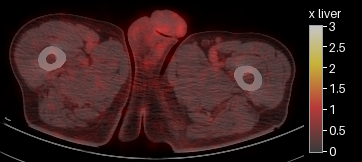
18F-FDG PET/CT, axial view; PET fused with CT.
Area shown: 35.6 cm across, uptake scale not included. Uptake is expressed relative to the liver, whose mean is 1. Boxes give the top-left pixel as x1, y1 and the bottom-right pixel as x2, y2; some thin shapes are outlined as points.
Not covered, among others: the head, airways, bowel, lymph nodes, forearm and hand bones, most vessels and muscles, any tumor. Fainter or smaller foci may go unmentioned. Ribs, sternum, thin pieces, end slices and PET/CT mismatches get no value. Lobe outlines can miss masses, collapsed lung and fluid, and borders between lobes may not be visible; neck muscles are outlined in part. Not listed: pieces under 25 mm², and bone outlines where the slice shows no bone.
Level of the upper thighs, below the pelvic bones.
Left gluteus maximus, x1=189 y1=99 x2=253 y2=137, mean uptake 0.3 times the liver's. Right gluteus maximus, x1=45 y1=95 x2=67 y2=122, mean uptake 0.3 times the liver's. Left femur x1=234 y1=65 x2=261 y2=91: mean uptake 0.3 times the liver's. Right femur x1=38 y1=46 x2=65 y2=70: mean uptake 0.3 times the liver's.